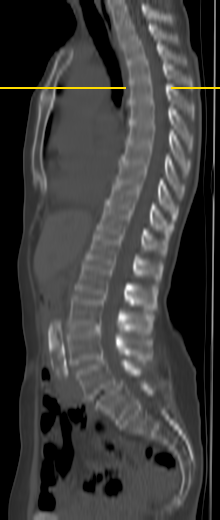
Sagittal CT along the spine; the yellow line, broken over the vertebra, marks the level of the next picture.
The slice is at T5.
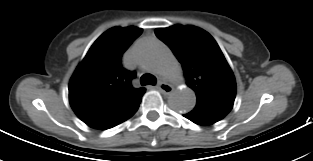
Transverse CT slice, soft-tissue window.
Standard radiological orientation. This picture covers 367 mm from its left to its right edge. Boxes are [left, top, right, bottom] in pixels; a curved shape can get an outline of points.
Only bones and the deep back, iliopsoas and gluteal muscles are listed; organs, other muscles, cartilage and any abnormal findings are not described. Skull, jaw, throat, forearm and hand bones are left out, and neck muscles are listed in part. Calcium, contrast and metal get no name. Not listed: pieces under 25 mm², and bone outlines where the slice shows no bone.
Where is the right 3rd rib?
At [63, 88, 67, 106].
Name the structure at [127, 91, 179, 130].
T5 vertebra.
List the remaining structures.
Right 4th rib: [75, 119, 88, 131]
Right 2nd rib: [82, 37, 96, 57]
Left 3rd rib: [234, 97, 240, 111]
Right 5th rib: [101, 121, 129, 136]
Sternum: [139, 18, 170, 28]
Left deep back muscles: [158, 126, 183, 141]
Left scapula: outline 265,93 272,96 270,101 263,103 247,122 232,127 227,132 225,138 219,137 237,122 249,118 257,110 261,97
Right scapula: outline 36,99 40,99 43,102 48,113 57,122 74,129 85,139 82,140 73,130 57,124 44,110 38,109 33,104 33,101
Left 5th rib: [165, 107, 198, 129]
Right deep back muscles: [126, 127, 150, 141]
Left 2nd rib: [217, 40, 232, 67]
Left 4th rib: [214, 121, 225, 130]